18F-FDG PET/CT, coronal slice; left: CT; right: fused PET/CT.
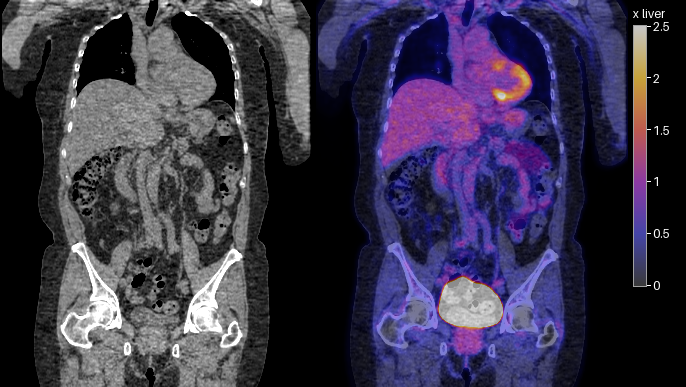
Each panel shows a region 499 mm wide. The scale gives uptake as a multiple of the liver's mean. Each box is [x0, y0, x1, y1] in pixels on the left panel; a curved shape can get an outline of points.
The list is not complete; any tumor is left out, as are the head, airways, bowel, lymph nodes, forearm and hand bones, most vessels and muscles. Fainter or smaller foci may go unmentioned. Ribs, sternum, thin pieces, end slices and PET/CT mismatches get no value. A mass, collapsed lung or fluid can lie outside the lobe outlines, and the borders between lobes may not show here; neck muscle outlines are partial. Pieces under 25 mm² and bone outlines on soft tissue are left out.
The plane lies in the middle of the trunk.
Outlined structures:
- Urinary bladder: [169, 317, 178, 321]
- Liver: [66, 81, 165, 176]; here 1.0 times the whole liver's mean
- Left lower lobe: [227, 103, 234, 109]
- Right lower lobe: [119, 79, 134, 85] and [77, 86, 82, 93]
- Right middle lobe: [77, 60, 132, 87]; mean uptake 0.3 times the liver's
- Left upper lobe: [172, 15, 234, 102]; mean uptake 0.2 times the liver's
- Right upper lobe: [83, 16, 131, 62]; mean uptake 0.2 times the liver's
- Pancreas: [175, 138, 189, 154] and [194, 139, 201, 143]; mean uptake 0.7 times the liver's
- Stomach: [174, 110, 215, 138]; mean uptake 0.8 times the liver's
- Left thyroid lobe: [158, 0, 166, 8]
- Right thyroid lobe: [139, 0, 146, 8]
- Myocardium: outline 185,62 203,64 215,78 215,90 201,103 188,105 175,97 175,94 177,94 190,100 199,98 206,93 210,85 208,76 198,66 178,69 180,64; mean uptake 1.3 times the liver's
- Left atrium: [152, 64, 175, 88]
- Right atrium: [136, 70, 166, 100]; mean uptake 0.9 times the liver's
- Left ventricle: [174, 67, 209, 99]; mean uptake 1.2 times the liver's
- Aorta: [146, 166, 160, 213] and [147, 32, 172, 53]; mean uptake 0.8 times the liver's
- Left iliac artery: [165, 218, 178, 254] and [177, 279, 187, 286]; mean uptake 0.7 times the liver's
- Right iliac artery: [138, 242, 149, 248] and [127, 276, 131, 280]
- Left common iliac vein: [153, 233, 163, 250]
- Left iliac vein: [180, 284, 187, 294]
- Right common iliac vein: [145, 230, 153, 241]
- Right iliac vein: [119, 279, 126, 286]
- Inferior vena cava: outline 140,157 143,158 141,175 143,177 146,201 158,225 149,225 145,222 140,209 140,199 136,188 136,167 and [145, 97, 156, 107] and [141, 145, 144, 149]; mean uptake 0.6 times the liver's
- Portal and splenic vein: [172, 144, 176, 151]
- Pulmonary artery: [152, 45, 176, 59]; mean uptake 0.9 times the liver's
- Left gluteus maximus: [223, 355, 236, 385]; mean uptake 0.2 times the liver's
- Right gluteus maximus: [63, 359, 75, 379]; mean uptake 0.2 times the liver's
- Left gluteus medius: [226, 262, 243, 317]; mean uptake 0.4 times the liver's
- Right gluteus medius: [57, 259, 79, 316]; mean uptake 0.4 times the liver's
- Left gluteus minimus: [216, 273, 229, 319]; mean uptake 0.3 times the liver's
- Right gluteus minimus: outline 79,259 83,262 90,281 90,291 88,297 79,308 76,311 70,311 79,298 80,290 82,289; mean uptake 0.4 times the liver's
- Left iliopsoas: [181, 232, 226, 291]; mean uptake 0.3 times the liver's
- Right iliopsoas: [88, 242, 130, 288]; mean uptake 0.4 times the liver's
- Left ilium and acetabulum: outline 232,248 241,257 233,261 218,280 213,292 213,300 217,307 212,311 207,308 197,311 190,320 192,322 193,320 199,329 196,332 183,333 186,317 188,316 188,308 192,299 207,281 218,272; mean uptake 0.5 times the liver's
- Left inferior pubic (ischiopubic) ramus and ischium: [171, 343, 178, 358]
- Right ilium and acetabulum: outline 77,242 83,243 93,269 114,293 120,315 119,329 115,326 110,327 115,317 108,306 94,304 90,300 93,286 88,270 82,257 76,251 72,251 71,248; mean uptake 0.5 times the liver's
- Right ischium: [124, 343, 129, 355]
- Left femur: [193, 306, 240, 348]; mean uptake 0.2 times the liver's
- Right femur: [61, 301, 112, 348]; mean uptake 0.3 times the liver's
- Left humerus: [249, 0, 261, 5]
- Right ribs: [110, 15, 120, 18] and [94, 25, 102, 28] and [83, 37, 88, 40] and [79, 50, 82, 56] and [75, 63, 79, 69] and [73, 79, 76, 87] and [71, 98, 74, 107] and [68, 122, 71, 131] and [62, 148, 64, 156]
- Left ribs: [185, 10, 195, 15] and [205, 22, 212, 25] and [220, 32, 225, 37] and [227, 44, 232, 49] and [230, 56, 234, 62] and [235, 70, 238, 78] and [235, 88, 237, 97] and [235, 113, 239, 124] and [244, 142, 246, 151] and [240, 177, 245, 187]
On PET there is increased uptake at [122, 277, 185, 327], in or next to the urinary bladder (peak above 2.5 times the liver's mean, the top of the scale). The bladder's area of uptake on PET is larger than its outline on the CT.